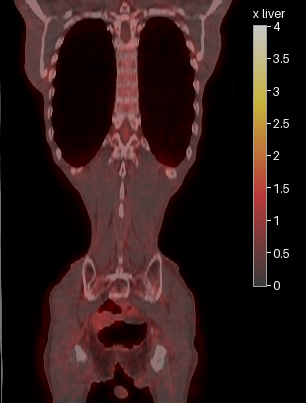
PET/CT with FDG, coronal slice; fused image.
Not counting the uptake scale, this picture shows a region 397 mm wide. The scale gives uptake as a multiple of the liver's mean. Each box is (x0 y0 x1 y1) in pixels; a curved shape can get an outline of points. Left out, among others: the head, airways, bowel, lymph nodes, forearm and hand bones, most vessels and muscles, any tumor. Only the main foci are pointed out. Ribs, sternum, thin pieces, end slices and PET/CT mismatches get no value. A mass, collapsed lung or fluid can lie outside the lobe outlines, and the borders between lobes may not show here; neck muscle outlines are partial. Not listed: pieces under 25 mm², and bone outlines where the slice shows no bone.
The plane lies in the back part of the trunk.
| Structure | Location | Uptake |
|---|---|---|
| left lower lobe | (138 25 193 165) | mean uptake 0.2 times the liver's |
| right lower lobe | (52 56 115 165) | mean uptake 0.1 times the liver's |
| left upper lobe | (140 19 172 40) | - |
| right upper lobe | (54 19 113 86) | mean uptake 0.1 times the liver's |
| left deep back muscles | (125 156 165 274) and (127 0 145 11) | mean uptake 0.3 times the liver's |
| right deep back muscles | (81 153 119 274) and (102 0 120 11) | mean uptake 0.4 times the liver's |
| left gluteus maximus | (162 281 194 399) | mean uptake 0.3 times the liver's |
| right gluteus maximus | (48 262 85 393) | mean uptake 0.4 times the liver's |
| left gluteus medius | (166 269 172 286) | - |
| left ilium | (145 253 161 299) | mean uptake 0.5 times the liver's |
| left ischium | (150 344 166 371) | mean uptake 0.3 times the liver's |
| right ilium | (82 256 95 293) | mean uptake 0.5 times the liver's |
| right ischium | (75 344 86 361) | - |
| sacrum | (89 269 147 299) | mean uptake 0.6 times the liver's |
| left scapula | outline 213,0 222,0 222,2 219,2 216,8 210,12 210,15 204,19 202,58 197,58 197,53 201,49 201,19 183,18 179,9 182,9 185,16 196,16 197,12 199,12 200,16 204,16 205,12 211,8 | - |
| right scapula | outline 26,0 36,0 43,15 50,19 47,22 44,34 42,53 43,68 47,72 44,77 40,74 40,56 45,25 38,18 36,12 30,8 and (62 12 70 21) | mean uptake 0.4 times the liver's |
| vertebrae (parts of 13 levels) | (120 3 129 11) and (104 9 145 24) and (129 22 135 43) and (114 25 121 43) and (116 44 135 58) and (117 56 136 71) and (117 72 136 83) and (116 84 137 99) and (114 100 138 115) and (115 116 123 127) and (128 116 137 130) and (110 134 138 158) and (109 153 113 161) and (132 153 137 165) and (120 162 124 177) and (120 181 123 199) and (119 203 122 215) | mean uptake 0.8 times the liver's |
| right ribs | outline 87,12 99,12 100,18 79,18 75,24 70,24 69,27 65,27 65,25 67,25 68,22 72,22 76,16 86,16 and (107 25 113 30) and (56 37 62 46) and (113 41 116 46) and (51 56 56 65) and (49 72 54 80) and (49 87 53 99) and (48 106 51 118) and (112 116 114 121) and (49 128 53 140) and (104 134 110 143) and (56 150 60 158) and (71 169 81 174) | - |
| left ribs | (149 9 172 15) and (137 22 144 30) and (178 25 188 33) and (136 37 138 46) and (186 41 193 49) and (191 59 196 71) and (194 81 198 93) and (194 103 198 111) and (139 119 140 124) and (192 125 196 133) and (141 137 148 149) and (187 147 191 158) and (167 169 175 177) | - |